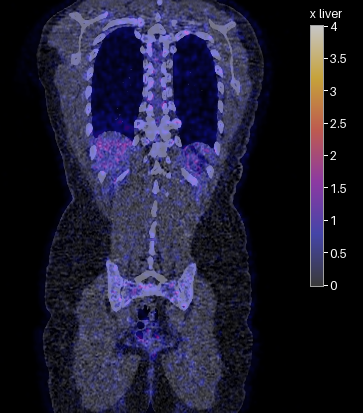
[18F]FDG PET/CT, coronal view; PET fused with CT.
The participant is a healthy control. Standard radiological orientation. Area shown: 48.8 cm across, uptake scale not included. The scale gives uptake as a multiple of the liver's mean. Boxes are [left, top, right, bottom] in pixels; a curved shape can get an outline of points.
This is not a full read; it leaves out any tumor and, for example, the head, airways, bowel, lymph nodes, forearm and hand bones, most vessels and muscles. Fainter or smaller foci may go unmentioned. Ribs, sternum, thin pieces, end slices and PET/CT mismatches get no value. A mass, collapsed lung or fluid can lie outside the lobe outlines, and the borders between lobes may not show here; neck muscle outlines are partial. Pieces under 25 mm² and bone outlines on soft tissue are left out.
The plane lies in the back part of the trunk.
| Structure | Location | Uptake |
|---|---|---|
| liver | [96, 133, 130, 173] | here 1.0 times the whole liver's mean |
| left lower lobe | [173, 45, 217, 145] | mean uptake 0.3 times the liver's |
| right lower lobe | [91, 53, 141, 140] | mean uptake 0.4 times the liver's |
| left upper lobe | [176, 35, 208, 52] | - |
| right upper lobe | [96, 28, 139, 61] | mean uptake 0.3 times the liver's |
| spleen | [195, 144, 211, 160] | - |
| left deep back muscles | [156, 165, 194, 276] and [160, 1, 178, 28] | mean uptake 0.2 times the liver's |
| right deep back muscles | [109, 149, 152, 276] and [134, 0, 154, 27] | mean uptake 0.2 times the liver's |
| left gluteus maximus | [164, 281, 218, 406] | mean uptake 0.2 times the liver's |
| right gluteus maximus | [73, 277, 133, 409] | mean uptake 0.2 times the liver's |
| left ilium | [178, 264, 195, 309] | mean uptake 0.7 times the liver's |
| right ilium | [105, 261, 122, 309] | mean uptake 0.7 times the liver's |
| sacrum | [120, 269, 180, 305] | mean uptake 0.8 times the liver's |
| left scapula | outline 210,22 215,25 234,23 233,27 226,32 226,37 231,48 233,77 238,81 239,85 238,93 231,85 231,54 228,42 220,31 211,27 | mean uptake 0.3 times the liver's |
| right scapula | outline 73,12 78,13 84,19 93,19 105,13 105,17 91,22 83,29 80,37 80,59 76,65 71,62 71,56 78,50 81,25 71,17 70,13 | mean uptake 0.3 times the liver's |
| vertebrae (parts of 17 levels) | [157, 0, 161, 5] and [155, 13, 159, 21] and [138, 18, 144, 25] and [171, 19, 175, 27] and [146, 25, 164, 34] and [160, 34, 173, 41] and [142, 35, 153, 41] and [162, 44, 166, 56] and [146, 45, 151, 56] and [146, 63, 152, 75] and [160, 63, 165, 74] and [146, 78, 152, 88] and [160, 78, 165, 88] and [162, 91, 165, 99] and [148, 92, 151, 99] and [162, 104, 167, 113] and [146, 105, 151, 115] and [160, 116, 173, 137] and [141, 117, 156, 140] and [148, 135, 173, 156] and [141, 138, 148, 145] and [143, 155, 147, 162] and [165, 157, 170, 163] and [150, 161, 164, 175] and [165, 173, 169, 178] and [152, 180, 159, 192] and [164, 192, 167, 197] and [151, 202, 156, 216] and [149, 221, 155, 236] and [149, 242, 153, 254] and [148, 256, 152, 268] | mean uptake 0.5 times the liver's |
| right ribs | outline 123,18 134,19 134,24 132,24 131,22 124,22 122,24 120,22 119,24 113,24 110,27 104,28 102,30 109,22 114,21 115,19 and [135, 32, 140, 39] and [92, 35, 102, 44] and [140, 47, 145, 52] and [89, 50, 96, 61] and [143, 60, 147, 68] and [87, 67, 91, 78] and [143, 73, 147, 84] and [85, 86, 90, 97] and [142, 86, 146, 97] and [138, 101, 145, 110] and [85, 104, 89, 115] and [134, 120, 142, 128] and [85, 124, 90, 135] and [132, 136, 138, 144] and [89, 146, 94, 159] and [115, 168, 128, 184] and [98, 173, 103, 182] | - |
| left ribs | [188, 22, 194, 24] and [175, 31, 187, 39] and [199, 32, 213, 41] and [169, 47, 175, 52] and [211, 51, 219, 59] and [167, 60, 171, 68] and [215, 66, 222, 75] and [166, 73, 170, 82] and [218, 82, 222, 93] and [167, 86, 171, 97] and [218, 101, 222, 112] and [168, 101, 174, 110] and [171, 119, 180, 128] and [218, 122, 222, 131] and [174, 136, 180, 145] and [215, 142, 219, 154] and [207, 167, 212, 178] and outline 179,168 183,168 193,179 197,180 198,184 193,185 191,182 188,182 188,180 184,178 182,175 181,170 | - |